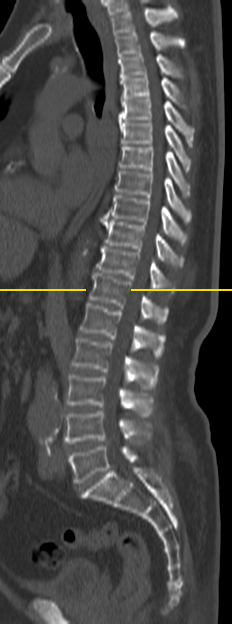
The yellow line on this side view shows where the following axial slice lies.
The line runs through the body of T12.
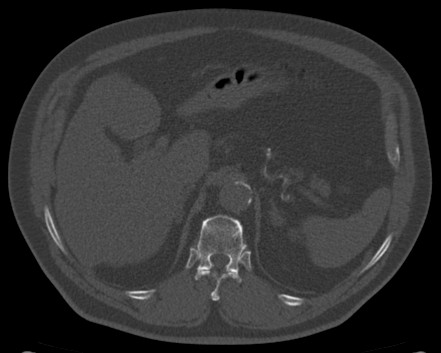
Transverse CT slice, bone window.
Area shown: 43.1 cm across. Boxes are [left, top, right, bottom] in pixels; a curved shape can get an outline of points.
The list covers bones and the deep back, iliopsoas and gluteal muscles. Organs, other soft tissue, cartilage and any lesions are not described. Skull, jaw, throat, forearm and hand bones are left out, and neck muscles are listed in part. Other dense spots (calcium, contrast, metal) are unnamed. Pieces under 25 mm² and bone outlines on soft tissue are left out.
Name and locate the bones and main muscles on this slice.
Part of T11 at [211, 285, 218, 299] and [228, 273, 235, 278] and [201, 271, 209, 275]. T12 vertebra: [194, 214, 244, 282]. Left 9th rib at [388, 145, 398, 165]. Left 10th rib at [361, 233, 392, 272]. Left 11th rib: [279, 294, 303, 305]. Left 12th rib: [241, 251, 250, 269]. Right 10th rib: [44, 205, 64, 252]. Right 11th rib: [125, 289, 153, 298]. Right 12th rib: [186, 247, 197, 267]. Left deep back muscles at [224, 279, 289, 324]. Right deep back muscles: [141, 276, 209, 321].